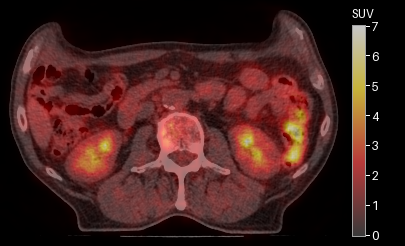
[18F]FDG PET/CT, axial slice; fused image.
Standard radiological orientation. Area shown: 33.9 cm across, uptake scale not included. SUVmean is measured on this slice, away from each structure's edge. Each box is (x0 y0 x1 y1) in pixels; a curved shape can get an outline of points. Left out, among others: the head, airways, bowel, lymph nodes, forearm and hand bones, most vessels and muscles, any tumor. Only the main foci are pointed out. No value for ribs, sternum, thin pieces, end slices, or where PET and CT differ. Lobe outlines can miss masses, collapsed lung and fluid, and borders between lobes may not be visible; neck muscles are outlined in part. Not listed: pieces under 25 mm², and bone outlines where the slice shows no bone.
The slice passes through the abdomen.
[{"structure": "left kidney", "location": "(228 125 277 178)", "uptake": "SUVmean 2.8"}, {"structure": "right kidney", "location": "(66 130 120 181)", "uptake": "SUVmean 3.0"}, {"structure": "liver", "location": "(27 98 51 147)", "uptake": "SUVmean 1.7"}, {"structure": "pancreas", "location": "(128 79 157 100)", "uptake": "SUVmean 1.4"}, {"structure": "aorta", "location": "(161 88 188 107)", "uptake": "SUVmean 1.4"}, {"structure": "inferior vena cava", "location": "(137 101 153 117)", "uptake": "SUVmean 0.9"}, {"structure": "left deep back muscles", "location": "(188 174 256 218)", "uptake": "SUVmean 1.0"}, {"structure": "right deep back muscles", "location": "(101 174 176 220)", "uptake": "SUVmean 0.9"}, {"structure": "left psoas", "location": "(208 128 230 163)", "uptake": "SUVmean 0.9"}, {"structure": "right psoas", "location": "(129 128 148 163)", "uptake": "SUVmean 0.8"}, {"structure": "vertebra", "location": "outline 174,113 187,113 197,119 203,134 203,157 228,170 228,173 223,173 210,166 188,170 182,181 182,209 177,207 176,172 164,169 163,164 146,167 140,172 132,170 160,157 158,122", "uptake": "SUVmean 2.3"}, {"structure": "right ribs", "location": "(17 107 26 130) and (46 167 60 178)"}, {"structure": "left ribs", "location": "(314 74 322 87) and (321 116 328 133) and (294 164 307 177)"}]
On PET there is increased uptake at (241 133 253 148) and (252 149 260 161), in or next to the left kidney (brightest of these: peak SUV 6.9 in this picture). On PET there is increased uptake at (88 150 98 164) and (100 140 109 151), in or next to the right kidney (brightest of these: peak SUV 6.0 in this picture).
There is also increased uptake at (285 113 302 161) (peak SUV 6.4 in this picture).